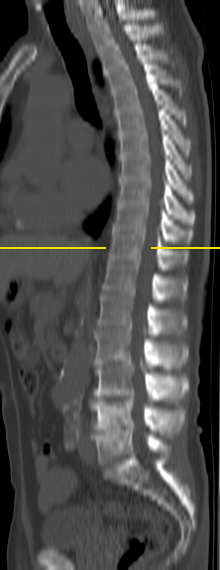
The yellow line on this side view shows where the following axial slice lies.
The line runs through the body of T11.
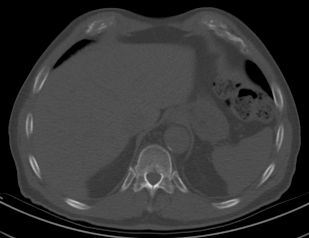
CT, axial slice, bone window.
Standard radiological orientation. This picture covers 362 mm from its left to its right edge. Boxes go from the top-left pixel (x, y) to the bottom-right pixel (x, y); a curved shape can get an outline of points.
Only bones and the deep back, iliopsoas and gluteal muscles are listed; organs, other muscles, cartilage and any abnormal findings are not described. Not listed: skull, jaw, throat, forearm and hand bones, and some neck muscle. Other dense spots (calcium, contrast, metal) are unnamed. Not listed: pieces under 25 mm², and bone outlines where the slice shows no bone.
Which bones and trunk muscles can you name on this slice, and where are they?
T11 vertebra: (133, 145) to (173, 195). The left 7th rib is at (271, 85) to (282, 109). Left 8th rib: (276, 126) to (283, 149). Left 9th rib: (259, 164) to (274, 184). The left 10th rib is at (212, 199) to (239, 208). Left 11th rib at (172, 171) to (187, 192). Right 7th rib at (33, 68) to (47, 92). Right 8th rib: (26, 114) to (32, 136). Right 9th rib: (29, 156) to (40, 178). Right 10th rib: (65, 199) to (89, 208). Right 11th rib at (121, 168) to (135, 190). The left deep back muscles are at (156, 194) to (207, 218). Right deep back muscles at (101, 192) to (146, 216).